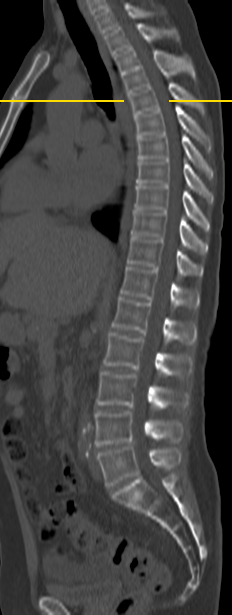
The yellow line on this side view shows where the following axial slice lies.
The line crosses the T5 vertebral body.
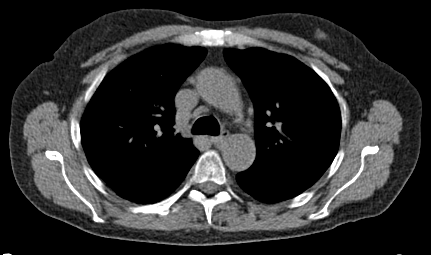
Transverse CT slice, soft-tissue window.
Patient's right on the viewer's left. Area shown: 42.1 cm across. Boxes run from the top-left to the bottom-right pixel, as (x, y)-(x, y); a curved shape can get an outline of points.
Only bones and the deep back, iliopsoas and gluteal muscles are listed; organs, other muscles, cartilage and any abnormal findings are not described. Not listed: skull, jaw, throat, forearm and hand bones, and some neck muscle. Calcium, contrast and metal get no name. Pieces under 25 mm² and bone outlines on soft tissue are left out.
On this slice:
- T5: (194, 152)-(225, 183) and outline (189, 193) (198, 196) (203, 201) (205, 199) (216, 199) (226, 193) (230, 198) (211, 207) (209, 221) (202, 202) (189, 198)
- Part of T6: (191, 190)-(202, 195)
- Left rib 3: (339, 98)-(345, 124)
- Left rib 4: (328, 152)-(342, 177)
- Left rib 5: (289, 193)-(312, 206)
- Right rib 3: (85, 75)-(104, 100)
- Right rib 4: (71, 122)-(79, 148)
- Right rib 5: (85, 169)-(105, 194)
- Right rib 6: outline (188, 184) (189, 186) (164, 214) (134, 211) (139, 207) (152, 206) (165, 201)
- Sternum: (198, 30)-(229, 45)
- Left scapula: outline (367, 146) (376, 146) (378, 149) (363, 158) (363, 167) (358, 176) (331, 199) (326, 214) (311, 217) (355, 176) (361, 166) (362, 150)
- Right scapula: outline (47, 151) (56, 151) (61, 155) (64, 173) (68, 181) (91, 205) (99, 220) (94, 219) (92, 210) (70, 188) (63, 176) (61, 163) (48, 158) (46, 156)
- Left paraspinal muscles: (214, 204)-(248, 226)
- Right paraspinal muscles: (171, 202)-(204, 225)